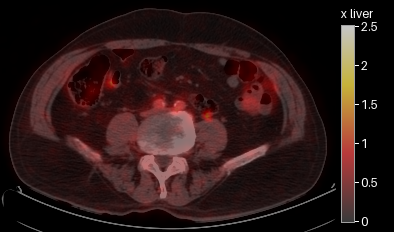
PET/CT with FDG, axial view; fused image.
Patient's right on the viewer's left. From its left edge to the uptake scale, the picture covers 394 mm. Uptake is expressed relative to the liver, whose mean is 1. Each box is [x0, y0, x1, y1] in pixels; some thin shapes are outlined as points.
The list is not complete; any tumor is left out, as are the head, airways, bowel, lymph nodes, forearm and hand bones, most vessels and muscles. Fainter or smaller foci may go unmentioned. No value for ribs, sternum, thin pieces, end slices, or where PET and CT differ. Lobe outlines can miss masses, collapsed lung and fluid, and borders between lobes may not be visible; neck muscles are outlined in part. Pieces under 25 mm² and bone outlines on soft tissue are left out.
Lower abdomen, at the iliac crests.
Left common iliac artery: [173, 101, 185, 109]. The right common iliac artery is at [153, 99, 165, 109]. Left common iliac vein at [156, 109, 166, 112]. The right common iliac vein is at [143, 109, 155, 115]. Left paraspinal muscles [169, 174, 218, 204]: about 0.3 x liver. The right paraspinal muscles are at [102, 168, 157, 201], about 0.2 x liver. Left psoas muscle, [198, 120, 225, 153], about 0.3 x liver. Right psoas muscle, [108, 114, 136, 149], about 0.3 x liver. The left iliac bone is at outline 262,146 267,146 264,153 254,159 229,170 224,167 228,161. Right iliac bone: [75, 140, 98, 158]. The vertebrae (parts of two levels) are at outline 179,113 190,117 194,135 192,145 175,154 156,153 157,150 172,149 176,142 182,143 187,139 187,127 and [138, 156, 152, 170] and [173, 157, 187, 171] and outline 149,160 152,160 161,172 165,172 173,162 182,170 171,174 163,181 166,192 163,197 160,195 159,180 145,168.